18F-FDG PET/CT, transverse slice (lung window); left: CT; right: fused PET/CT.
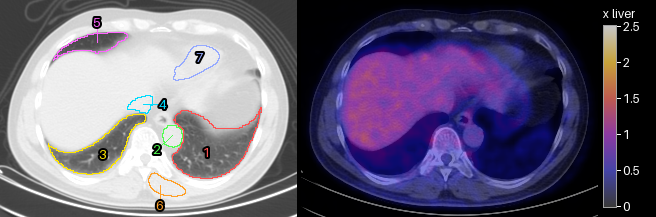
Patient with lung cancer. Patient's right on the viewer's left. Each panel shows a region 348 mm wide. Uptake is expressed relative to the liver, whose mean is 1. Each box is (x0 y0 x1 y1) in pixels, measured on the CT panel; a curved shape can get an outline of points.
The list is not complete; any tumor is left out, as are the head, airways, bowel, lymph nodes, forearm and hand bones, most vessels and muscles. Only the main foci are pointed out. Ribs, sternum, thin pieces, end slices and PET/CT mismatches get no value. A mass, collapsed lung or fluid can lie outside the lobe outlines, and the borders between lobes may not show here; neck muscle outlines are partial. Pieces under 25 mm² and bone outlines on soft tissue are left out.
Lower chest and upper abdomen.
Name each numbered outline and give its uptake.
1: left lower lobe, mean uptake 0.3 times the liver's
2: aorta, mean uptake 0.7 times the liver's
3: right lower lobe, mean uptake 0.6 times the liver's
4: inferior vena cava, mean uptake 0.9 times the liver's
5: right middle lobe
6: left deep back muscles, mean uptake 0.3 times the liver's
7: right ventricle
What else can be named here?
Liver: (41 50 175 150); here 1.0 times the whole liver's mean
Left upper lobe: (251 69 259 77)
Right deep back muscles: (104 171 140 194); mean uptake 0.4 times the liver's
Sternum: (155 27 168 30)
Vertebrae (parts of two levels): (118 128 170 176) and (141 172 147 181)
Right ribs: (57 37 71 48) and (40 62 48 78) and (35 93 40 108) and (36 126 43 147) and (118 150 131 171) and (64 172 100 184)
Left ribs: (236 38 249 49) and (257 59 264 75) and (262 92 266 107) and (252 129 260 150) and (160 153 172 174) and (183 177 228 187)